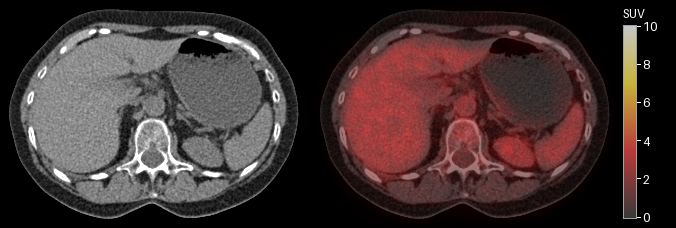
FDG PET/CT, axial view; left: CT; right: fused PET/CT.
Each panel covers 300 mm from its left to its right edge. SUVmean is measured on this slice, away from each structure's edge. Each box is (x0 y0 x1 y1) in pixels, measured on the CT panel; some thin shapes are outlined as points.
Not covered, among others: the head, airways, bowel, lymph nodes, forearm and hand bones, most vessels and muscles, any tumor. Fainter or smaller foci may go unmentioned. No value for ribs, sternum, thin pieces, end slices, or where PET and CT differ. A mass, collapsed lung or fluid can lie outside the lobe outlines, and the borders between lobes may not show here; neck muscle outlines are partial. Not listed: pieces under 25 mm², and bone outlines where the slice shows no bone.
The slice passes through the abdomen.
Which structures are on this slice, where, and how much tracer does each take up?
Left adrenal gland: (177 110 190 123). Right adrenal gland at (118 107 122 120). The left kidney is at (183 137 222 166), SUVmean 2.8. The liver is at (34 35 182 171), SUVmean 2.5. The spleen is at (223 103 271 169), SUVmean 2.3. The stomach is at (169 37 261 128), SUVmean 0.5. Aorta, (143 95 165 116), SUVmean 2.2. The inferior vena cava is at (120 97 136 105). Portal and splenic vein: (108 81 127 88). Left deep back muscles, (160 172 221 200), SUVmean 0.9. Right deep back muscles, (80 175 147 200), SUVmean 0.9. The vertebra is at outline 148,118 165,124 170,133 171,157 188,164 191,169 178,169 174,173 157,169 153,177 147,169 131,176 127,169 117,169 134,159 135,130, SUVmean 2.1. Right ribs: (38 66 45 77) and (28 92 33 102) and (29 127 36 148) and (54 169 68 180) and (91 174 107 179). The left ribs are at (265 69 273 80) and (272 90 279 100) and (274 123 279 139) and (242 161 256 174) and (205 172 222 176).